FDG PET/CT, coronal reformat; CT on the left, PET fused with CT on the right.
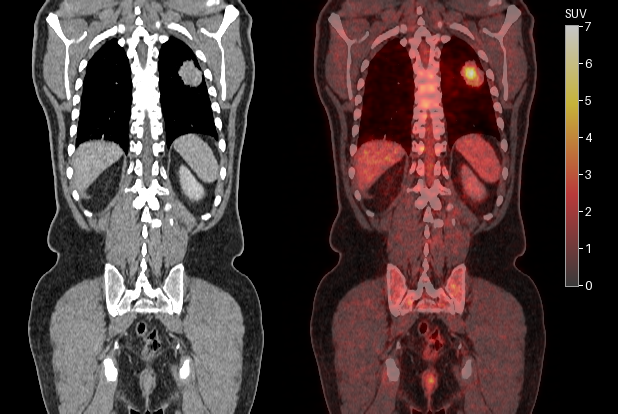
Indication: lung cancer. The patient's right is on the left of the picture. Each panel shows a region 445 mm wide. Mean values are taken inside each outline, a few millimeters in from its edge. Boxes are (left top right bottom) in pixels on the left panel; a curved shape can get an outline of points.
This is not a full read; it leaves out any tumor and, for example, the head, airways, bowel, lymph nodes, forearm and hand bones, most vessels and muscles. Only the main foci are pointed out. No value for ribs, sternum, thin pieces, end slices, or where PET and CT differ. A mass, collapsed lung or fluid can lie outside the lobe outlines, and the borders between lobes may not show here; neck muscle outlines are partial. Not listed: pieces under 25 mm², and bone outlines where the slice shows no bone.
The plane lies in the back part of the trunk.
| Structure | Location | Uptake |
|---|---|---|
| left kidney | (178 165 204 201) | SUVmean 2.1, similar to the liver |
| liver | (72 140 122 190) | SUVmean 2.4 |
| left lower lobe | (158 39 217 145) | SUVmean 0.9, well below the liver |
| right lower lobe | (76 60 131 151) | SUVmean 0.8, well below the liver |
| left upper lobe | (169 36 179 40) | - |
| right upper lobe | (84 39 126 78) | SUVmean 0.8, well below the liver |
| spleen | (172 135 218 183) | SUVmean 2.2, similar to the liver |
| left deep back muscles | (148 212 185 282) and (142 4 159 31) | SUVmean 1.0 |
| right deep back muscles | (106 199 141 284) and (117 4 134 33) | SUVmean 1.0 |
| left gluteus maximus | (186 279 241 413) | SUVmean 0.8 |
| right gluteus maximus | (52 279 103 413) | SUVmean 0.8 |
| left ilium | (163 262 183 314) | SUVmean 2.2 |
| left ischium | (179 360 188 379) | - |
| right ilium | (104 264 122 316) | SUVmean 2.1 |
| right ischium | (103 358 116 381) | SUVmean 0.6 |
| sacrum | (116 274 171 314) | SUVmean 2.0 |
| left clavicle | (208 0 218 5) | - |
| left scapula | outline 226,6 235,7 237,14 220,37 224,77 224,98 222,98 220,81 221,49 216,39 200,31 200,28 204,28 207,32 216,32 224,18 | SUVmean 0.8 |
| right scapula | outline 49,13 56,15 59,27 67,39 72,39 73,37 75,41 86,32 86,35 81,40 71,42 67,47 68,98 65,89 66,49 62,39 46,20 | SUVmean 1.0 |
| vertebrae (parts of 17 levels) | (135 7 138 14) and (135 17 141 23) and (156 22 159 27) and (118 24 124 33) and (132 26 148 36) and (144 36 155 46) and (127 37 138 48) and (146 47 152 65) and (133 51 140 66) and (134 67 155 81) and (135 82 155 96) and (134 97 157 111) and (135 112 144 125) and (147 112 157 126) and (137 127 143 138) and (150 127 157 139) and (136 142 141 153) and (153 144 157 154) and (134 159 141 173) and (153 161 157 173) and (125 180 166 209) and (133 197 136 207) and (155 199 158 209) and (164 204 169 209) and (141 206 155 226) and (155 219 160 226) and (142 225 146 237) and (142 244 145 254) and (141 259 145 271) | SUVmean 2.2 |
| right ribs | outline 114,26 116,31 113,35 104,36 95,42 91,48 89,48 90,43 95,37 100,36 104,32 107,32 and (119 39 124 46) and (126 49 132 59) and (78 60 85 72) and (131 64 133 72) and (75 79 80 89) and (133 79 134 85) and (133 94 134 102) and (73 96 78 104) and (131 107 135 121) and (72 111 77 121) and (131 122 136 134) and (70 126 75 136) and (130 140 135 151) and (67 144 73 154) and (128 163 133 171) and (66 167 71 177) and (72 191 77 199) and (84 212 89 216) | - |
| left ribs | outline 168,24 178,24 179,26 182,26 183,28 185,28 185,31 191,38 189,38 181,31 178,31 177,29 172,29 171,27 168,27 and (158 36 166 42) and (152 47 157 57) and (197 51 206 61) and (153 62 155 70) and (205 69 211 80) and (155 77 157 85) and (208 88 215 96) and (156 94 158 100) and (212 103 218 111) and (156 109 160 119) and (215 118 220 130) and (158 122 162 134) and (219 139 224 151) and (158 142 163 151) and (159 167 165 179) and (221 169 225 179) and (215 197 220 205) and (203 214 210 220) | - |
There is a focus of increased uptake in the chest, left of the midline, next to the left lower lobe (peak SUV 6.7 in this picture), at (181 66 195 83).